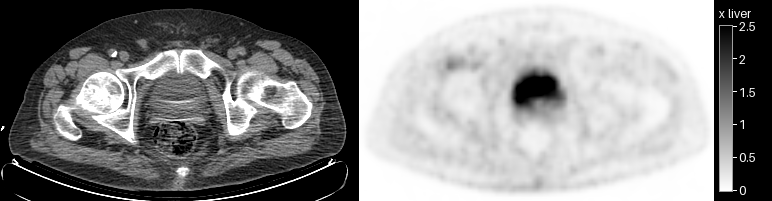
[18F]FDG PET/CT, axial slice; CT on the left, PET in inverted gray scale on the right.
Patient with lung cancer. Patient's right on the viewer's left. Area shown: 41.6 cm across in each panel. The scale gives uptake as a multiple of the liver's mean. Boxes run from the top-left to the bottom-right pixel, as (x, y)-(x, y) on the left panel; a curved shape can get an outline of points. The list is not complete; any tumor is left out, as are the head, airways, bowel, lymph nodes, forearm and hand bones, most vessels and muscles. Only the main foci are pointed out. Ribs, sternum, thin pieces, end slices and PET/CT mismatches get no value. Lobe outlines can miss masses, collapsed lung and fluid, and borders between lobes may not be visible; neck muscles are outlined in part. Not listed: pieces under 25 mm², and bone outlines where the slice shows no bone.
Pelvis.
The bladder is at (153, 73)-(205, 104), peak above the display maximum of 2.5 x liver. The left femoral artery is at (237, 47)-(245, 54). Right femoral artery at (108, 49)-(116, 56). Left femoral vein: (227, 49)-(236, 58). Right femoral vein at (118, 51)-(128, 61). Left gluteus maximus, (203, 128)-(315, 175), about 0.4 x liver. Right gluteus maximus, outline (47, 135) (72, 145) (142, 159) (156, 168) (157, 176) (146, 179) (60, 157) (40, 147) (41, 140), about 0.4 x liver. The right gluteus medius is at (44, 102)-(53, 120). The left iliopsoas muscle is at (249, 52)-(278, 76), about 0.4 x liver. Right iliopsoas muscle (79, 54)-(108, 69): about 0.9 x liver. Left acetabulum and ischium (223, 84)-(256, 135): about 0.2 x liver. Left pubis, (180, 50)-(217, 78), about 0.5 x liver. Right pelvic bone, outline (167, 51) (175, 52) (177, 69) (170, 69) (153, 79) (145, 78) (135, 87) (132, 117) (134, 143) (101, 125) (95, 116) (128, 101) (127, 85) (115, 72) (119, 69) (140, 67), about 0.5 x liver. Coccyx or lowest sacrum: (177, 167)-(187, 175). The left femur is at (237, 71)-(311, 127), about 0.1 x liver. Right femur (54, 72)-(123, 139): about 0.2 x liver.